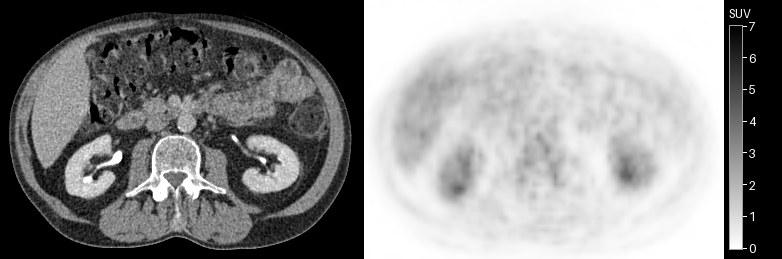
PET/CT with FDG, transverse slice; left: CT; right: PET, darker meaning more uptake.
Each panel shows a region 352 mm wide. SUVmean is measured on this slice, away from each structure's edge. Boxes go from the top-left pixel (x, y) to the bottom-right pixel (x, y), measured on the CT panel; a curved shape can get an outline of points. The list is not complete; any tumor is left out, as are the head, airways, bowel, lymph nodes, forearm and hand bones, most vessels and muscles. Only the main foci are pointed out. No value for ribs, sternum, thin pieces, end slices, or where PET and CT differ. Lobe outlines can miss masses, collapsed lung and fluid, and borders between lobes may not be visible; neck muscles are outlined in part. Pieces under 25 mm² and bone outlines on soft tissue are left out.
The slice passes through the abdomen.
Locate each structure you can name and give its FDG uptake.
| Structure | Location | Uptake |
|---|---|---|
| gallbladder | (86, 51) to (94, 58) | - |
| left kidney | (242, 134) to (299, 192) | SUVmean 2.0 |
| right kidney | (65, 134) to (114, 198) | SUVmean 2.1 |
| liver | (31, 40) to (90, 167) | SUVmean 2.0 |
| pancreas | (143, 97) to (164, 112) | - |
| aorta | (177, 114) to (196, 132) | SUVmean 1.7 |
| inferior vena cava | (146, 117) to (165, 130) | - |
| left deep back muscles | (185, 196) to (247, 240) | SUVmean 0.7 |
| right deep back muscles | (103, 196) to (171, 238) | SUVmean 0.8 |
| left psoas | (205, 148) to (227, 184) | SUVmean 0.9 |
| right psoas | (129, 140) to (148, 181) | SUVmean 1.0 |
| vertebrae (parts of two levels) | outline (168, 136) (191, 140) (198, 147) (199, 175) (225, 192) (200, 189) (194, 198) (194, 191) (182, 184) (188, 174) (182, 170) (168, 170) (162, 176) (170, 186) (159, 190) (159, 199) (154, 198) (151, 189) (126, 195) (151, 176) (155, 145) and (160, 187) to (167, 198) | SUVmean 2.0 |
On PET there is increased uptake at (258, 169) to (266, 177), in or next to the left kidney (peak SUV 4.3 in this picture).